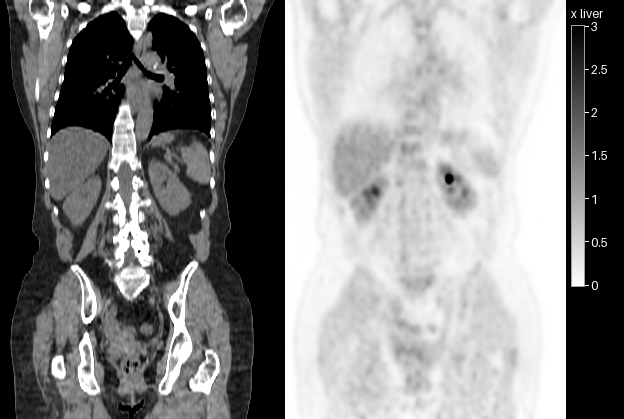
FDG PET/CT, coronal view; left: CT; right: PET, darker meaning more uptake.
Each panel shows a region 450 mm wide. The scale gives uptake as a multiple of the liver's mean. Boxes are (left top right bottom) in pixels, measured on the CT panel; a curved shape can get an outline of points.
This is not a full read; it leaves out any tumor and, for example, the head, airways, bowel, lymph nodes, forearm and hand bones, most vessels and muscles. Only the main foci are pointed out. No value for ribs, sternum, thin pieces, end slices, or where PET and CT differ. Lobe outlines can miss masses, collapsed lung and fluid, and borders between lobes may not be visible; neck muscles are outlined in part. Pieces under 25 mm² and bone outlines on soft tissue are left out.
The plane lies in the back part of the trunk.
Structures:
- Left kidney: (148 159 190 215); about 1.3 x liver
- Right kidney: (63 175 100 224); about 1.4 x liver
- Liver: (48 128 107 199); mean uptake on this slice 1.0 times the whole liver's mean
- Lower lobe of the left lung: (153 84 210 133); about 0.2 x liver
- Lower lobe of the right lung: (51 75 116 133); about 0.3 x liver
- Upper lobe of the left lung: (148 13 207 87); about 0.2 x liver
- Upper lobe of the right lung: (65 13 130 77); about 0.2 x liver
- Spleen: (178 141 210 183); about 0.6 x liver
- Stomach with its contents: (152 131 173 146)
- Aorta: (135 97 152 140) and (144 53 159 68); about 0.7 x liver
- Portal or splenic vein: (167 153 174 158)
- Pulmonary artery: (154 66 166 74)
- Left paraspinal muscles: (144 216 156 240)
- Right paraspinal muscles: (101 222 115 249)
- Left gluteus maximus: (222 335 228 359)
- Right gluteus maximus: (34 310 50 377); about 0.5 x liver
- Left gluteus medius: (189 269 226 349); about 0.5 x liver
- Right gluteus medius: (52 272 78 334); about 0.6 x liver
- Left gluteus minimus: (190 325 202 346)
- Left iliopsoas muscle: (171 281 177 290)
- Left iliac bone, acetabulum and ischium: outline 190,263 197,263 188,281 183,306 183,324 190,338 190,352 179,366 179,374 168,393 159,393 159,381 166,374 169,347 175,330 174,322 169,315 169,300 180,287 183,272; about 0.6 x liver
- Right pelvic bone: (78 331 99 393); about 0.6 x liver
- Right iliac bone: (70 266 95 324); about 0.7 x liver
- Sacrum: (115 272 148 296); about 0.9 x liver
- Left clavicle: (186 6 196 15)
- Right clavicle: (79 3 89 12)
- Left femur: (190 350 218 396); about 0.4 x liver
- Right femur: (52 356 65 377)
- Left humerus: (222 0 246 30); about 0.2 x liver
- Right humerus: (29 0 53 21); about 0.3 x liver
- Left scapula: (220 19 232 37) and (205 9 211 18)
- Right scapula: (37 13 53 40) and (61 6 67 18) and (36 81 38 99); about 0.6 x liver
- Vertebrae (parts of 13 levels): (123 0 128 2) and (145 0 152 2) and (117 0 147 18) and (128 19 144 33) and (133 34 139 37) and (116 106 132 124) and (113 125 134 137) and (112 141 135 158) and (112 156 136 171) and (133 175 142 187) and (112 178 118 190) and (106 194 124 224) and (130 194 149 224) and (139 213 144 221) and (113 216 118 224) and (118 222 141 243) and (131 231 147 249) and (113 235 128 252) and (105 250 124 268) and (136 250 152 265) and (123 266 144 271); about 0.9 x liver
- Right ribs: (102 0 119 12) and (122 16 127 18) and (79 22 85 30) and (67 41 70 46) and (62 56 66 65) and (59 75 63 83) and (54 91 58 99) and (50 106 53 118) and (47 128 50 137) and (44 153 47 162) and (108 166 111 168) and (45 178 48 187) and (54 206 56 215)
- Left ribs: (150 6 174 15) and (190 25 196 33) and (201 44 204 49) and (205 59 209 68) and (208 75 210 83) and (210 94 213 102) and (211 109 215 118) and (211 128 214 137) and (211 150 213 162) and (211 178 214 187) and (200 209 204 218)
On PET there is increased uptake at (160 172 168 183), in or next to the left kidney (peak above the display maximum of 3 x liver). On PET there is increased uptake at (87 188 93 196), in or next to the right kidney (up to 2.5 x liver).